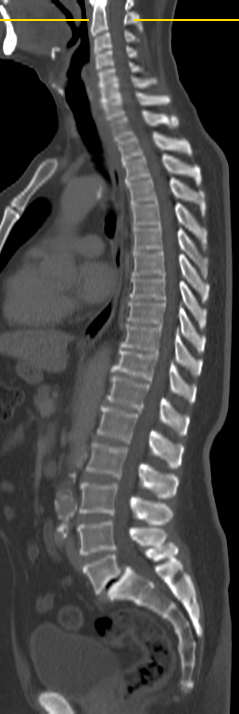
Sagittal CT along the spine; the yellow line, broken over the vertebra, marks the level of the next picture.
The line runs through the body of C2.
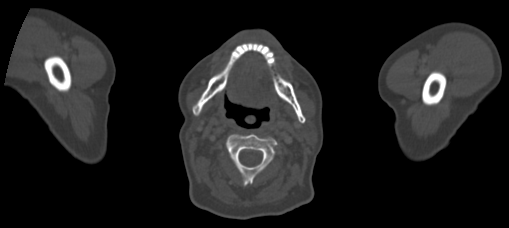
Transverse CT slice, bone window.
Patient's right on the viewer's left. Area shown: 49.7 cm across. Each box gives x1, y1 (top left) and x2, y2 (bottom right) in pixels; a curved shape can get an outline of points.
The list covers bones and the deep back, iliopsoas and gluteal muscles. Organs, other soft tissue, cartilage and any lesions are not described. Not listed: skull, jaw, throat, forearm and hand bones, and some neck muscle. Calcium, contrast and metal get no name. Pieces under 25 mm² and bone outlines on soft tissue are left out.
| Structure | Location |
|---|---|
| C2 | x1=226 y1=135 x2=277 y2=185 |
| left humerus | x1=422 y1=70 x2=446 y2=106 |
| right humerus | x1=44 y1=55 x2=71 y2=92 |